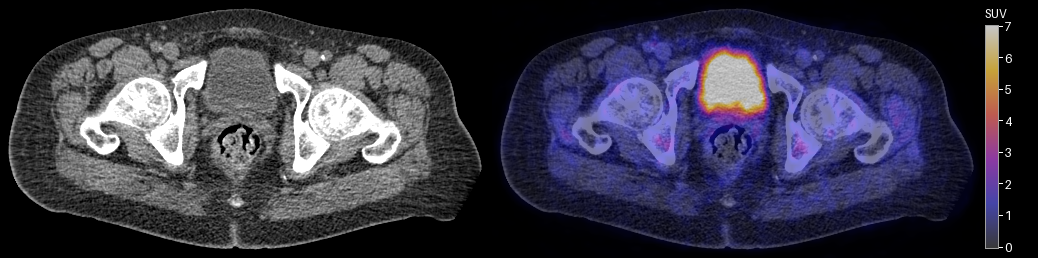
PET/CT with FDG, axial slice; left: CT; right: fused PET/CT.
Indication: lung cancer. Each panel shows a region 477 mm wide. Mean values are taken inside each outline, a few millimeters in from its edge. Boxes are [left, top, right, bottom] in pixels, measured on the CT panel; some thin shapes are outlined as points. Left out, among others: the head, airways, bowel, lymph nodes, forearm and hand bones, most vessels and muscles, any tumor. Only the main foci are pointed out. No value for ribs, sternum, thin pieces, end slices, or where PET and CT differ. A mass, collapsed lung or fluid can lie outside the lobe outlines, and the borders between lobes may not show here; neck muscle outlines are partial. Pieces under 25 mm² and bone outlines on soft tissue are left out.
The slice passes through the pelvis.
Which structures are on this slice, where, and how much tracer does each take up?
The bladder is at [203, 47, 276, 113], peak above the display maximum of SUV 7. Left femoral artery at [321, 50, 332, 60]. Right femoral artery at [151, 41, 161, 51]. The left femoral vein is at [304, 50, 320, 66], mean SUV 1.2. Right femoral vein at [162, 43, 178, 58]. Left gluteus maximus, [264, 152, 424, 219], mean SUV 0.8. The right gluteus maximus is at [61, 152, 204, 214], mean SUV 0.7. Right gluteus medius [59, 110, 80, 142]: mean SUV 1.5. Left iliopsoas muscle [330, 55, 369, 97]: mean SUV 0.8. The right iliopsoas muscle is at [113, 47, 152, 72], mean SUV 0.9. The left acetabulum, superior pubic ramus and ischium are at outline 274,64 300,76 310,86 301,115 323,133 329,143 320,159 306,172 293,169 296,103 276,86, mean SUV 1.4. The right acetabulum, superior pubic ramus and ischium are at outline 201,61 206,61 203,83 200,88 191,89 183,101 183,160 180,165 170,165 145,135 178,109 173,92 174,76, mean SUV 1.4. The coccyx or lowest sacrum is at [230, 195, 241, 205]. Left femur [308, 87, 400, 162]: mean SUV 1.0. The right femur is at [80, 77, 170, 153], mean SUV 1.0.